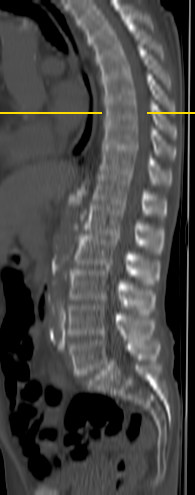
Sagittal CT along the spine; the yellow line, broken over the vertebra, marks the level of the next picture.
The line runs through the body of T9.
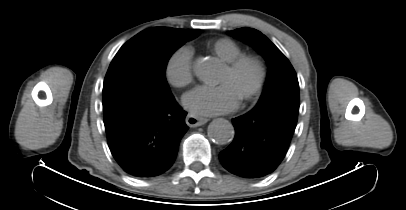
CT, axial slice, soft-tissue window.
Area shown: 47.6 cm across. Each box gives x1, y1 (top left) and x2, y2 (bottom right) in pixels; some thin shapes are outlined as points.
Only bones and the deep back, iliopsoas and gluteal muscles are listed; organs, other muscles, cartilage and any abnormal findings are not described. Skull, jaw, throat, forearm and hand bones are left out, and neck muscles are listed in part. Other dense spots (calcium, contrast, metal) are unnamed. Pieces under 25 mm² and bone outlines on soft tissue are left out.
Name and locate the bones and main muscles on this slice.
[{"structure": "T9 vertebra", "location": "x1=183 y1=134 x2=210 y2=165 and x1=172 y1=170 x2=216 y2=183"}, {"structure": "left 4th rib", "location": "x1=274 y1=40 x2=288 y2=56"}, {"structure": "left 5th rib", "location": "x1=298 y1=74 x2=303 y2=88"}, {"structure": "left 6th rib", "location": "x1=300 y1=103 x2=305 y2=114"}, {"structure": "left 7th rib", "location": "x1=295 y1=123 x2=302 y2=136"}, {"structure": "left 8th rib", "location": "x1=286 y1=145 x2=294 y2=160"}, {"structure": "left 9th rib", "location": "x1=252 y1=174 x2=276 y2=186"}, {"structure": "right 4th rib", "location": "x1=108 y1=42 x2=122 y2=60"}, {"structure": "right 5th rib", "location": "x1=95 y1=80 x2=102 y2=93"}, {"structure": "right 6th rib", "location": "x1=95 y1=102 x2=101 y2=113"}, {"structure": "right 7th rib", "location": "x1=97 y1=120 x2=103 y2=133"}, {"structure": "right 8th rib", "location": "x1=103 y1=143 x2=111 y2=161"}, {"structure": "right 9th rib", "location": "x1=123 y1=177 x2=148 y2=186"}, {"structure": "sternum", "location": "x1=190 y1=19 x2=218 y2=27"}, {"structure": "left humerus", "location": "x1=345 y1=98 x2=364 y2=120"}, {"structure": "right humerus", "location": "x1=32 y1=82 x2=51 y2=105"}, {"structure": "left deep back muscles", "location": "x1=201 y1=179 x2=237 y2=193"}, {"structure": "right deep back muscles", "location": "x1=161 y1=178 x2=192 y2=193"}]